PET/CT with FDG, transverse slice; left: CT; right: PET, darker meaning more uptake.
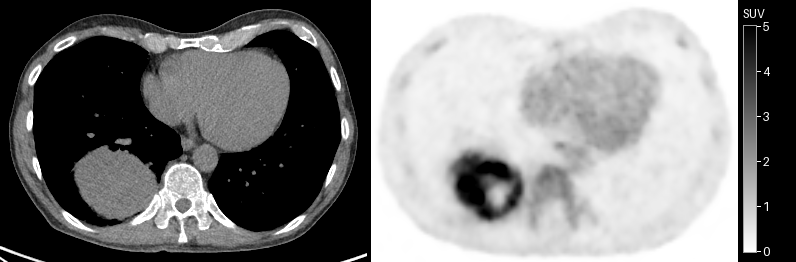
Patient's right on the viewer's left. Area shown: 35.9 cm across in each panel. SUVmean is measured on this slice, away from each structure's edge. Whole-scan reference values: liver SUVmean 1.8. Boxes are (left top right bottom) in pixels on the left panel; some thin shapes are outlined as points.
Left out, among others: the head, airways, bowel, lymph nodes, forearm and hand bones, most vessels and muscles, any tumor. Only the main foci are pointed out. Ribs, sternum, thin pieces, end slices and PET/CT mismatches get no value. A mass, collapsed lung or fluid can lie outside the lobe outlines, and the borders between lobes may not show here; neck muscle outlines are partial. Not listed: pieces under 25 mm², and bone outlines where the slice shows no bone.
The slice passes through the chest.
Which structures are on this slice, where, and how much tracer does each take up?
[{"structure": "left lower lobe", "location": "(208 94 340 230)", "uptake": "SUVmean 0.4, well below the liver"}, {"structure": "right lower lobe", "location": "(33 69 181 225)", "uptake": "SUVmean 0.4, well below the liver"}, {"structure": "right middle lobe", "location": "(45 37 147 96)", "uptake": "SUVmean 0.3, well below the liver"}, {"structure": "left upper lobe", "location": "(250 30 333 102)", "uptake": "SUVmean 0.3, well below the liver"}, {"structure": "myocardium", "location": "outline 265,56 281,61 290,73 292,93 287,110 277,128 261,143 245,149 227,148 219,143 218,136 245,139 258,133 270,121 283,93 280,70 270,64 253,70 212,107 207,117 204,103 230,75", "uptake": "SUVmean 1.4, below the liver"}, {"structure": "left atrium", "location": "(206 121 216 134)"}, {"structure": "right atrium", "location": "(142 70 202 125)", "uptake": "SUVmean 1.5, below the liver"}, {"structure": "left ventricle", "location": "(208 65 283 139)", "uptake": "SUVmean 1.6, similar to the liver"}, {"structure": "right ventricle", "location": "(170 50 264 102)", "uptake": "SUVmean 1.4, below the liver"}, {"structure": "aorta", "location": "(193 144 218 171)", "uptake": "SUVmean 1.6, similar to the liver"}, {"structure": "left deep back muscles", "location": "(187 222 243 243)", "uptake": "SUVmean 0.5"}, {"structure": "right deep back muscles", "location": "(123 223 177 241)", "uptake": "SUVmean 0.6"}, {"structure": "sternum", "location": "(174 38 205 48)"}, {"structure": "vertebrae (parts of two levels)", "location": "(155 164 210 229) and (179 223 186 241)", "uptake": "SUVmean 2.2"}, {"structure": "right ribs", "location": "(54 37 73 51) and (28 66 39 85) and (27 111 32 130) and (33 158 40 178) and (132 195 160 223) and (63 212 92 231)"}, {"structure": "left ribs", "location": "(302 29 316 46) and (331 69 339 90) and (341 119 347 139) and (326 166 334 185) and (207 195 233 226) and (275 217 303 234)"}]
Increased uptake in the chest, right of the midline, next to a right rib covers (80 153 152 221) (peak above SUV 5, the top of the scale).